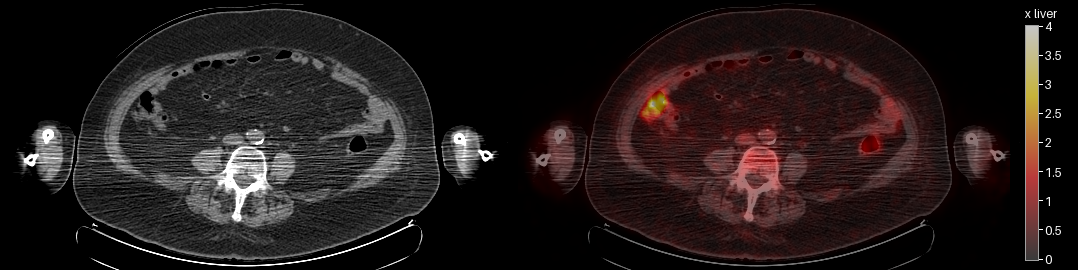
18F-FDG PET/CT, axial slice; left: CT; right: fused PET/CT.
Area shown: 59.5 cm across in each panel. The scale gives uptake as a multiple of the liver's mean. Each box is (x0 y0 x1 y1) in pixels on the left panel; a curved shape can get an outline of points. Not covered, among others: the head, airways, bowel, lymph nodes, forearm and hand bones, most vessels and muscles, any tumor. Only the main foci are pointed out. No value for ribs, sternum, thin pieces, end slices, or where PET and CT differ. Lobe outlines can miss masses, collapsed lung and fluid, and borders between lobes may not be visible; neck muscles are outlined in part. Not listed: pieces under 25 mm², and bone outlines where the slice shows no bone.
The slice passes through the abdomen.
Aorta: (249 130 263 141). The IVC is at (228 135 241 142). The left paraspinal muscles are at (245 194 292 226), about 0.4 x liver. Right paraspinal muscles, (187 185 232 221), about 0.4 x liver. The left psoas muscle is at (272 153 292 181), about 0.4 x liver. Right psoas muscle, (194 148 223 172), about 0.5 x liver. Vertebra outline 241,147 250,147 262,153 265,179 270,188 260,187 246,193 239,210 240,219 237,221 232,217 236,209 236,191 224,183 219,184 211,177 221,173 232,153: about 1.1 x liver.
There is also increased uptake at (131 93 154 114) (up to 3.9 x liver), outside the named organs.